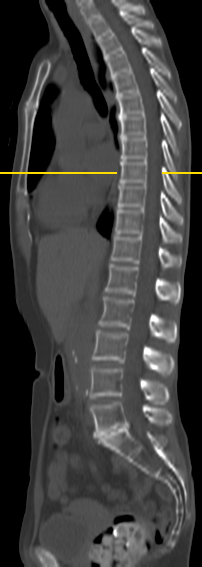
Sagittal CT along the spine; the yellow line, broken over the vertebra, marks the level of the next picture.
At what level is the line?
The slice is at T9.
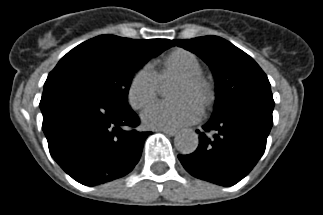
CT, axial slice, soft-tissue window.
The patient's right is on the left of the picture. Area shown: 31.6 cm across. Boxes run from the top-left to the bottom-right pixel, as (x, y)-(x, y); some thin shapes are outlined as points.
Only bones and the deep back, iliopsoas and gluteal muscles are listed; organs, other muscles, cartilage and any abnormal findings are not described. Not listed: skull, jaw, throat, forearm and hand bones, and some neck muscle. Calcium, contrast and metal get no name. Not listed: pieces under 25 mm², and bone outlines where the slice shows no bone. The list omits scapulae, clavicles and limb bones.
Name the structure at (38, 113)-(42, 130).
Right rib 7.
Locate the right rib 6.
At (33, 94)-(40, 106).
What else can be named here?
T9: outline (153, 135) (164, 136) (169, 141) (175, 161) (173, 169) (186, 179) (187, 186) (173, 178) (163, 181) (142, 178) (127, 186) (125, 179) (144, 168) (145, 142)
Left rib 8: (261, 136)-(271, 160)
Left paraspinal muscles: (164, 182)-(211, 200)
Left rib 7: (273, 111)-(277, 124)
Part of T8: (157, 184)-(161, 191)
Left rib 5: (269, 76)-(274, 86)
Left rib 6: (273, 93)-(279, 103)
Right rib 9: (66, 174)-(94, 190)
Right rib 4: (58, 42)-(80, 58)
Left rib 9: (223, 178)-(248, 190)
Right rib 8: (43, 139)-(54, 164)
Right rib 5: (38, 74)-(46, 87)
Right paraspinal muscles: (118, 181)-(155, 198)
Left rib 4: (232, 42)-(252, 56)
Sternum: (142, 28)-(174, 38)